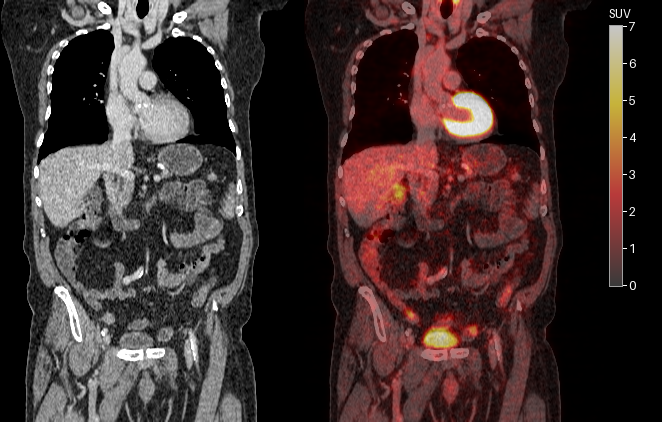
18F-FDG PET/CT, coronal slice; CT on the left, PET fused with CT on the right.
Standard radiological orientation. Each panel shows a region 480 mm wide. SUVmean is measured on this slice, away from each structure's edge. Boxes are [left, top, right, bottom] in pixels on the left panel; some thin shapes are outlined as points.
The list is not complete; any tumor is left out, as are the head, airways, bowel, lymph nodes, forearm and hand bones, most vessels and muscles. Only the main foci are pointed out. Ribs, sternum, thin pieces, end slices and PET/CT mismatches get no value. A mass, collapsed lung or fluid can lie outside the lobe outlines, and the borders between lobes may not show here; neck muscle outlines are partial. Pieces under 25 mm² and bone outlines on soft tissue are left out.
The plane lies in the middle of the trunk.
[{"structure": "bladder", "location": "[120, 332, 151, 348]", "uptake": "SUV up to 6.7 here"}, {"structure": "liver", "location": "[38, 143, 133, 226]", "uptake": "mean SUV 2.2"}, {"structure": "lower lobe of the left lung", "location": "outline 210,124 213,124 214,128 231,133 234,153 231,149 219,143 177,142 182,139 197,137", "uptake": "mean SUV 0.1"}, {"structure": "lower lobe of the right lung", "location": "outline 77,120 106,128 105,140 103,142 82,142 63,145 59,149 51,151 45,157 40,158 38,162 39,150 44,139 45,141 52,139 68,126 75,124", "uptake": "mean SUV 0.3"}, {"structure": "middle lobe of the right lung", "location": "[44, 83, 106, 140]", "uptake": "mean SUV 0.4"}, {"structure": "upper lobe of the left lung", "location": "[153, 38, 229, 134]", "uptake": "mean SUV 0.4"}, {"structure": "upper lobe of the right lung", "location": "[52, 30, 114, 85]", "uptake": "mean SUV 0.3"}, {"structure": "pancreas", "location": "[112, 178, 133, 207] and [160, 171, 170, 179]", "uptake": "mean SUV 2.2"}, {"structure": "spleen", "location": "[223, 186, 234, 217]"}, {"structure": "stomach with its contents", "location": "[157, 144, 201, 175]", "uptake": "mean SUV 1.3"}, {"structure": "left lobe of the thyroid", "location": "[143, 2, 157, 33]", "uptake": "mean SUV 1.5"}, {"structure": "right lobe of the thyroid", "location": "[124, 0, 144, 25]", "uptake": "mean SUV 1.6"}, {"structure": "heart muscle", "location": "outline 159,94 169,94 179,99 189,111 189,134 181,140 162,143 152,142 143,136 143,129 155,137 169,137 179,133 183,128 184,118 175,104 172,102 153,102 152,99", "uptake": "above the display maximum of SUV 7"}, {"structure": "left atrium", "location": "[143, 118, 144, 125]"}, {"structure": "right atrium", "location": "[105, 94, 135, 132]", "uptake": "mean SUV 1.5"}, {"structure": "left ventricle", "location": "[140, 101, 183, 136]", "uptake": "above the display maximum of SUV 7"}, {"structure": "aorta", "location": "[118, 53, 146, 108]", "uptake": "mean SUV 1.6"}, {"structure": "left external iliac or femoral artery", "location": "[188, 330, 197, 361]"}, {"structure": "right iliac artery", "location": "[123, 266, 142, 282]"}, {"structure": "right external iliac artery", "location": "[101, 328, 107, 335]"}, {"structure": "left external iliac or femoral vein", "location": "[184, 341, 191, 361]"}, {"structure": "right external iliac or femoral vein", "location": "[103, 334, 109, 344]"}, {"structure": "IVC", "location": "[110, 129, 130, 149]", "uptake": "mean SUV 0.9"}, {"structure": "portal or splenic vein", "location": "[95, 165, 134, 181] and [154, 176, 159, 181]", "uptake": "mean SUV 2.1"}, {"structure": "pulmonary artery", "location": "[139, 71, 154, 89]", "uptake": "mean SUV 1.6"}, {"structure": "right gluteus medius", "location": "[46, 308, 58, 335]", "uptake": "mean SUV 0.7"}, {"structure": "right gluteus minimus", "location": "[59, 300, 69, 338]", "uptake": "mean SUV 0.9"}, {"structure": "left iliopsoas muscle", "location": "[204, 313, 212, 333]"}, {"structure": "right iliopsoas muscle", "location": "[75, 302, 99, 352] and [70, 358, 89, 374]", "uptake": "mean SUV 0.9"}, {"structure": "left pubic bone near the pubic tubercle", "location": "[146, 349, 164, 357]", "uptake": "mean SUV 1.4"}, {"structure": "left iliac bone", "location": "[213, 302, 215, 308]"}, {"structure": "right iliac bone", "location": "outline 61,285 67,289 75,309 79,333 81,334 79,340 72,333 70,313 65,302 54,292 55,287 60,287", "uptake": "mean SUV 1.2"}, {"structure": "right pubis", "location": "[117, 349, 142, 361]", "uptake": "mean SUV 1.5"}, {"structure": "left clavicle", "location": "[173, 11, 185, 23]", "uptake": "mean SUV 0.8"}, {"structure": "right clavicle", "location": "[98, 2, 109, 14]", "uptake": "mean SUV 0.8"}, {"structure": "right ribs", "location": "[98, 24, 109, 29] and [76, 30, 86, 35] and [60, 39, 67, 46] and [52, 51, 58, 59] and [48, 66, 52, 74] and [48, 83, 50, 93] and [45, 107, 50, 119] and [37, 133, 43, 145] and [35, 167, 37, 177] and [35, 197, 39, 205] and [40, 229, 44, 235]"}, {"structure": "left ribs", "location": "[171, 28, 183, 37] and [193, 36, 201, 40] and [207, 47, 213, 53] and [215, 60, 220, 68] and [220, 79, 226, 87] and [225, 94, 229, 106] and [229, 120, 234, 132] and [237, 148, 239, 158] and [237, 180, 241, 192] and [238, 204, 242, 215]"}]
Focal uptake in the lower neck, left of the midline, next to the left lobe of the thyroid, at [148, 0, 155, 5]: SUV up to 6.1 here.
There is increased uptake at [90, 184, 98, 198] (SUV up to 4.8 here).